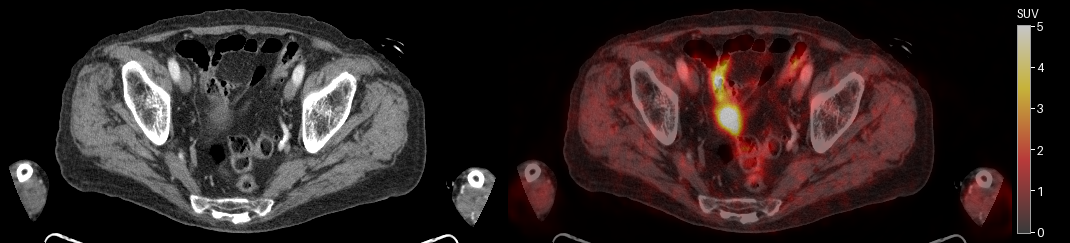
PET/CT with FDG, axial slice; left: CT; right: fused PET/CT.
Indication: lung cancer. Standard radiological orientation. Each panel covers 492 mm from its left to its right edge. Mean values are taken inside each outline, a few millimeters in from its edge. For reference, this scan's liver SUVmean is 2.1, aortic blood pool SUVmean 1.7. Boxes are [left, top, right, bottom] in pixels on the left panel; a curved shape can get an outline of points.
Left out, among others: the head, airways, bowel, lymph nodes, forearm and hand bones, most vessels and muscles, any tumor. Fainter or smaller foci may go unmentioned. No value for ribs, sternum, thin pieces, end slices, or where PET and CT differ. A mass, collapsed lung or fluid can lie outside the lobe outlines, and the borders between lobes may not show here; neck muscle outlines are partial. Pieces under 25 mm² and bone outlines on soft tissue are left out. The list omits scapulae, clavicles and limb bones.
The slice passes through the pelvis.
Anatomy and uptake:
- Left iliac artery: [293, 63, 305, 82]
- Right iliac artery: [169, 58, 178, 79]
- Left iliac vein: [284, 78, 297, 100]
- Right iliac vein: [179, 69, 191, 91]
- Left gluteus maximus: outline 366,157 374,158 378,165 362,179 297,207 279,208 293,191 316,175 346,161; SUVmean 0.7
- Right gluteus maximus: outline 84,141 111,144 148,164 177,186 185,197 186,207 179,207 151,187 104,167 84,150; SUVmean 0.6
- Left gluteus medius: [321, 95, 403, 165]; SUVmean 0.7
- Right gluteus medius: [72, 78, 124, 142]; SUVmean 0.8
- Left gluteus minimus: outline 367,83 374,83 380,89 371,113 338,142 330,143 330,138 355,113; SUVmean 0.7
- Right gluteus minimus: outline 102,68 111,72 112,85 137,123 138,131 125,123 105,102 98,82; SUVmean 0.7
- Left iliopsoas: [306, 58, 371, 91]; SUVmean 0.7
- Right iliopsoas: [113, 48, 169, 88]; SUVmean 0.8
- Left hip bone: [302, 72, 355, 151]; SUVmean 0.5
- Right hip bone: [122, 61, 169, 143]; SUVmean 0.5
- Sacrum: [190, 195, 272, 222]; SUVmean 0.5
There is increased uptake at [211, 106, 230, 132] and [206, 74, 214, 89] (highest among them: peak above SUV 5, the top of the scale).